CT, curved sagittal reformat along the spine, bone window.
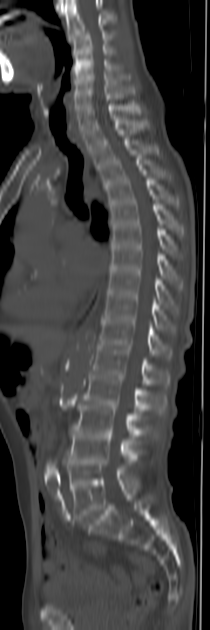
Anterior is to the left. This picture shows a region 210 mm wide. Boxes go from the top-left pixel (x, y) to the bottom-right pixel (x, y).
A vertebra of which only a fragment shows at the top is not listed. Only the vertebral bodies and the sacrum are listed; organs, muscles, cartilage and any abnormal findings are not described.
Vertebral bodies, top to bottom:
C2: (63, 0) to (83, 39) (only partly shown)
C3: (73, 35) to (92, 49)
C4: (75, 50) to (92, 64)
C5: (75, 65) to (93, 79)
C6: (75, 80) to (92, 94)
C7: (75, 95) to (91, 109)
T1: (77, 110) to (95, 129)
T2: (86, 130) to (105, 145)
T3: (93, 148) to (113, 165)
T4: (102, 163) to (123, 184)
T5: (107, 185) to (133, 204)
T6: (110, 200) to (139, 224)
T7: (113, 225) to (141, 244)
T8: (111, 245) to (142, 269)
T9: (108, 270) to (140, 294)
T10: (104, 295) to (137, 319)
T11: (101, 320) to (134, 344)
T12: (95, 350) to (128, 375)
L1: (87, 380) to (120, 404)
L2: (77, 410) to (113, 434)
L3: (70, 435) to (109, 459)
L4: (67, 460) to (102, 484)
L5: (73, 485) to (105, 515)
Sacrum and coccyx: (88, 500) to (180, 604)